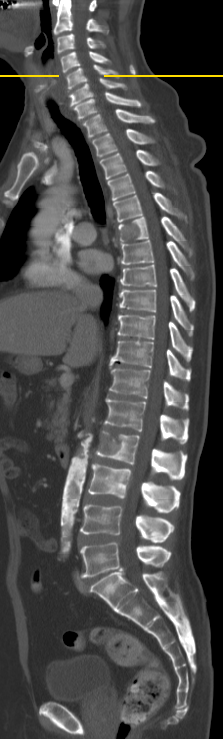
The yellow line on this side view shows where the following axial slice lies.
The line crosses the C5 vertebral body.
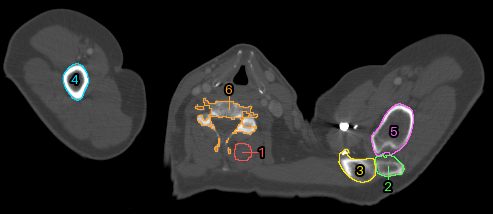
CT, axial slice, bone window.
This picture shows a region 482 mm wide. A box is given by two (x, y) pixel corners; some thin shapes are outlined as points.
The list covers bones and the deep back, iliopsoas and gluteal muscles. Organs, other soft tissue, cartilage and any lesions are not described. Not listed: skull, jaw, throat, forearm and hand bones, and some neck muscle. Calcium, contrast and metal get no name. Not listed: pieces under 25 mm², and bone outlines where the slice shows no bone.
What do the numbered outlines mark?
1: left paraspinal muscles (part)
2: left scapula
3: left clavicle
4: right humerus
5: left humerus
6: C5
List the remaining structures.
Part of C6: (243, 118)-(256, 126)